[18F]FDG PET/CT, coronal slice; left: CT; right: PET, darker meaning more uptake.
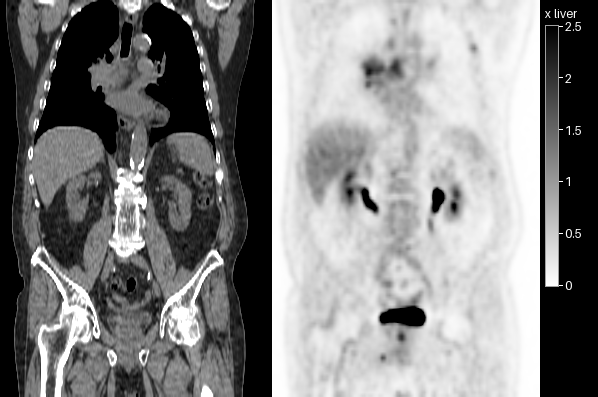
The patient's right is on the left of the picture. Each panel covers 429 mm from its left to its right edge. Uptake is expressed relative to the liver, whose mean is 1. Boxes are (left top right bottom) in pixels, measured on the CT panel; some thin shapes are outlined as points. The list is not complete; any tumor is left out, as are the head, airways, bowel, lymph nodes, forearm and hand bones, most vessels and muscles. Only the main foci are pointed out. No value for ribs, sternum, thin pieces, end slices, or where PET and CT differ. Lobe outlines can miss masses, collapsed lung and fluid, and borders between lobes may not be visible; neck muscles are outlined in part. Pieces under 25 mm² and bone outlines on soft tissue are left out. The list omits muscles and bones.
The plane lies in the middle of the trunk.
Structures:
Right adrenal gland: (99 156 104 162)
Urinary bladder: (108 313 151 324); peak above 2.5 times the liver's mean, the top of the scale
Left kidney: (160 175 191 230); mean uptake 1.1 times the liver's
Right kidney: (66 175 88 221) and (88 169 101 180); mean uptake 1.0 times the liver's
Liver: (33 128 102 205); here 1.1 times the whole liver's mean
Left lower lobe: (149 109 214 146); mean uptake 0.3 times the liver's
Right lower lobe: (36 94 117 149); mean uptake 0.3 times the liver's
Right middle lobe: (48 78 97 96); mean uptake 0.3 times the liver's
Left upper lobe: (143 3 205 115); mean uptake 0.2 times the liver's
Right upper lobe: (51 0 118 80); mean uptake 0.2 times the liver's
Spleen: (168 134 214 174); mean uptake 0.6 times the liver's
Myocardium: (153 109 167 121)
Left atrium: (109 88 150 115); mean uptake 0.8 times the liver's
Aorta: (130 125 147 168) and (133 38 148 49); mean uptake 0.8 times the liver's
Left iliac vein: (130 253 145 268) and (152 281 159 296)
Right iliac vein: (101 253 113 280)
Portal and splenic vein: (178 169 182 174)
Pulmonary artery: (138 59 151 74) and (97 75 117 83); mean uptake 0.8 times the liver's
Increased uptake in or close to the left kidney lies at (160 188 172 212) and (179 203 184 212); brightest of these: peak above 2.5 times the liver's mean, the top of the scale. On PET there is increased uptake at (75 175 78 180), (75 188 80 196) and (89 188 104 212), in or next to the right kidney (highest among them: peak above 2.5 times the liver's mean, the top of the scale).
An area of increased uptake lies in the chest, right of the midline, next to the right upper lobe and the pulmonary artery, covering (92 59 129 77); peak uptake 2.3 times the liver's mean.